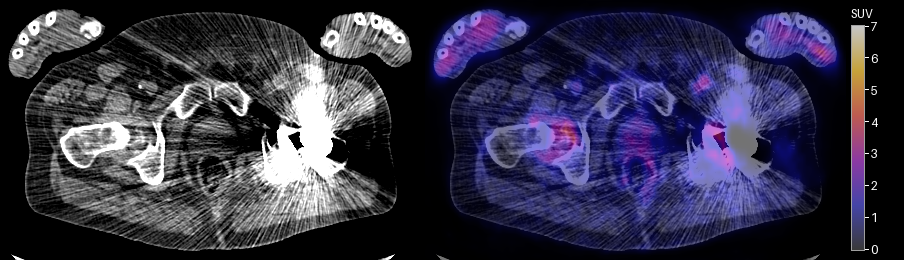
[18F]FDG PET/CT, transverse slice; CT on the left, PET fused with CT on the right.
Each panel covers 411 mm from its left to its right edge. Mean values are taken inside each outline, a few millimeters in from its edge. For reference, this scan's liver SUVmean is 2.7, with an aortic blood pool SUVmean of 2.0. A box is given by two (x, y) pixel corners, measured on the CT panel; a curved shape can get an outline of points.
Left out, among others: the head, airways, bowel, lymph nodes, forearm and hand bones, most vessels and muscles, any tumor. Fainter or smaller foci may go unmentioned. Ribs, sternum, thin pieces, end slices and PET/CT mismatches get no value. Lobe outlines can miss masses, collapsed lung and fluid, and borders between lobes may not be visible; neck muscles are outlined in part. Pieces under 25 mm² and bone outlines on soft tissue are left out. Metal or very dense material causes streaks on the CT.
Pelvic level.
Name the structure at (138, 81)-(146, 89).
Right femoral artery.
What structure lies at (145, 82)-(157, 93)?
Right femoral vein.
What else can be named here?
Left gluteus maximus: (235, 193)-(344, 229); SUVmean about 0.9
Right iliopsoas: (105, 88)-(130, 113); SUVmean about 1.0
Right gluteus maximus: (54, 173)-(195, 234); SUVmean about 0.7
Right pubic bone: (167, 84)-(209, 118); SUVmean about 1.1
Right ischium: (128, 116)-(164, 186); SUVmean about 1.2
Right femur: (60, 120)-(129, 167) and (139, 137)-(144, 143); SUVmean about 0.8
Left femur: (275, 114)-(342, 177); SUVmean about 0.5
Left hip bone: (262, 141)-(304, 186) and (215, 82)-(249, 115); SUVmean about 1.2